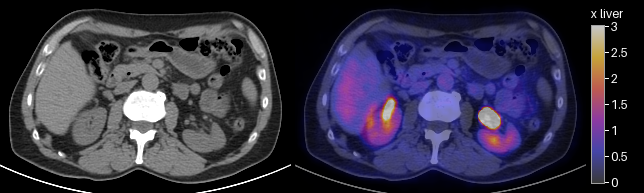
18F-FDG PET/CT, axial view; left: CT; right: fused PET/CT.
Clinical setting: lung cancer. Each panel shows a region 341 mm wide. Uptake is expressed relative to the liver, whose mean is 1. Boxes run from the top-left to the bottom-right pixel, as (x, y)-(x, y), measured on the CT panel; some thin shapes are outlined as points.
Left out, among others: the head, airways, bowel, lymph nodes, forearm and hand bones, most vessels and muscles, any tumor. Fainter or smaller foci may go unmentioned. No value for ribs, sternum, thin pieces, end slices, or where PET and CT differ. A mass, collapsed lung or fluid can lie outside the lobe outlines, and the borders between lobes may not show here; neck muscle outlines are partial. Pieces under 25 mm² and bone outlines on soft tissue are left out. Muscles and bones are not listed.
The slice passes through the abdomen.
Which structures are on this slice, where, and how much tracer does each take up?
| Structure | Location | Uptake |
|---|---|---|
| left kidney | (182, 122)-(225, 152) | about 1.4 x liver |
| right kidney | (73, 107)-(105, 144) | about 1.4 x liver |
| liver | (36, 42)-(95, 134) | here 0.8 times the whole liver's mean |
| pancreas | (123, 61)-(153, 74) | - |
| spleen | (242, 78)-(257, 103) | - |
| stomach with its contents | (126, 39)-(216, 77) | about 0.3 x liver |
| aorta | (141, 72)-(158, 89) | about 0.8 x liver |
| IVC | (117, 80)-(134, 92) | - |
Increased uptake in or close to the left kidney lies at (183, 107)-(205, 128) and (196, 138)-(201, 142); brightest of these: peak above the display maximum of 3 x liver. On PET there is increased uptake at (87, 98)-(100, 127), in or next to the right kidney (peak above the display maximum of 3 x liver).